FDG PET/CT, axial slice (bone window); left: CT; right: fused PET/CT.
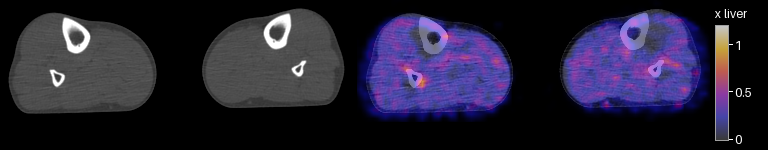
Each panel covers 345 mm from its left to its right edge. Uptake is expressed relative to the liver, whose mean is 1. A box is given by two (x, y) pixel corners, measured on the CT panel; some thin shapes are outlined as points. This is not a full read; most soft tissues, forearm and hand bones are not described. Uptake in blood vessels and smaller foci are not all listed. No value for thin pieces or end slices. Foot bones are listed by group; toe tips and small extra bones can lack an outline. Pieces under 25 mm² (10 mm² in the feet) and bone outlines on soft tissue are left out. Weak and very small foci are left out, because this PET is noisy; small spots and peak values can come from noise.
Lower legs.
The left fibula is at (291, 60)-(306, 77). The right fibula is at (49, 68)-(65, 87). The left tibia is at (263, 13)-(291, 50), mean uptake 0.2 times the liver's. The right tibia is at (61, 17)-(90, 54), mean uptake 0.2 times the liver's.